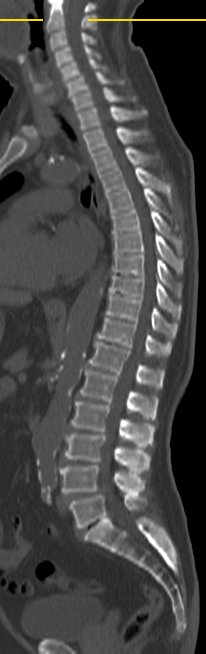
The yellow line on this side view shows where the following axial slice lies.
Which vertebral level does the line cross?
The line runs through the body of C2.
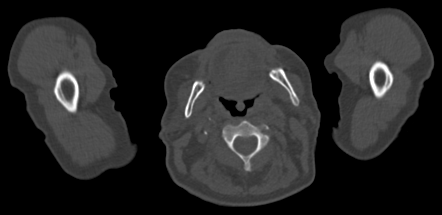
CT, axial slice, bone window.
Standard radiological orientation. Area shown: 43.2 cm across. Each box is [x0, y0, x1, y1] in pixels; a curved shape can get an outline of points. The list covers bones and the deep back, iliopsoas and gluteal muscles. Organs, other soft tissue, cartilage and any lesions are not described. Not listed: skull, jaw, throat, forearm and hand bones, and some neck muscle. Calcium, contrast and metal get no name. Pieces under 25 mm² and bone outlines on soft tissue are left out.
C2 at outline 242,121 253,126 268,126 260,131 268,135 268,142 249,158 251,170 244,168 244,161 222,136 222,129 227,124 237,126. The left humerus is at [369, 60, 393, 99]. Right humerus: [54, 69, 78, 113].